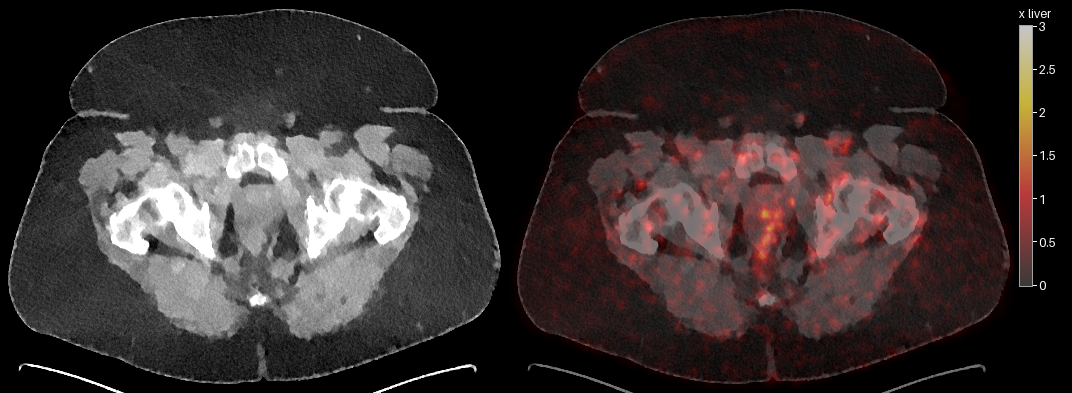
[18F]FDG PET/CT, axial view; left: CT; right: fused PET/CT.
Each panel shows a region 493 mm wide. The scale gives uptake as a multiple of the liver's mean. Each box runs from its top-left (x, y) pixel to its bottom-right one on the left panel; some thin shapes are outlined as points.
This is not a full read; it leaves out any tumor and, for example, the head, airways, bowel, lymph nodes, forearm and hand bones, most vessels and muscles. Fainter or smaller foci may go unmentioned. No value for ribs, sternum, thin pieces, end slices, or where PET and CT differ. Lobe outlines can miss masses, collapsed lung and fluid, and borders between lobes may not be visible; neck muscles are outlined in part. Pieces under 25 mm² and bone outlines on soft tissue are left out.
The slice passes through the pelvis.
[{"structure": "left femoral artery", "location": "(333, 133) to (341, 141)"}, {"structure": "right femoral artery", "location": "(168, 139) to (175, 146)"}, {"structure": "left femoral vein", "location": "(321, 134) to (329, 146)"}, {"structure": "right femoral vein", "location": "(177, 139) to (189, 146)"}, {"structure": "left gluteus maximus", "location": "(285, 245) to (395, 332)", "uptake": "about 0.2 x liver"}, {"structure": "right gluteus maximus", "location": "(124, 258) to (235, 334)", "uptake": "about 0.2 x liver"}, {"structure": "left iliopsoas muscle", "location": "(342, 151) to (375, 180)", "uptake": "about 0.1 x liver"}, {"structure": "right iliopsoas muscle", "location": "(142, 159) to (170, 183)", "uptake": "about 0.1 x liver"}, {"structure": "left pelvic bone around the acetabulum", "location": "(306, 197) to (347, 259)", "uptake": "about 0.4 x liver"}, {"structure": "left pubis", "location": "(257, 141) to (287, 179)", "uptake": "about 0.5 x liver"}, {"structure": "right acetabulum and ischium", "location": "(174, 203) to (214, 259)", "uptake": "about 0.3 x liver"}, {"structure": "right pubis", "location": "(226, 143) to (254, 177)", "uptake": "about 0.5 x liver"}, {"structure": "coccyx or lowest sacrum", "location": "(251, 293) to (264, 305)"}, {"structure": "left femur", "location": "(325, 175) to (411, 243)", "uptake": "about 0.3 x liver"}, {"structure": "right femur", "location": "(108, 183) to (193, 254)", "uptake": "about 0.3 x liver"}]